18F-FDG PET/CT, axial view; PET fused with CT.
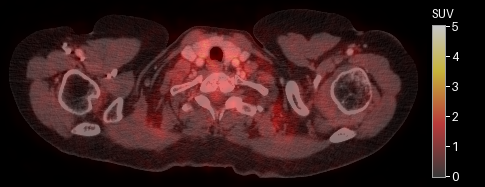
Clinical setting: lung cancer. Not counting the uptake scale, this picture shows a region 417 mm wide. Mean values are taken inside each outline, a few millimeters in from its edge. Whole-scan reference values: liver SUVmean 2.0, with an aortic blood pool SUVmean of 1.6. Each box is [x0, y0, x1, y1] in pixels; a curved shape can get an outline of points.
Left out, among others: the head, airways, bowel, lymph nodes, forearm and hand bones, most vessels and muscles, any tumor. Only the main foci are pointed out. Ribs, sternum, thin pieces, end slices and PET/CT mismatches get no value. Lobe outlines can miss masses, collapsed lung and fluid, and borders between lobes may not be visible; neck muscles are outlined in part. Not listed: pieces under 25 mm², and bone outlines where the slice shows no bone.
Level of the thoracic inlet.
[{"structure": "left thyroid lobe", "location": "[217, 37, 240, 64]", "uptake": "SUVmean about 1.6, below the liver"}, {"structure": "right thyroid lobe", "location": "[193, 37, 216, 57]", "uptake": "SUVmean about 1.8, similar to the liver"}, {"structure": "left deep back muscles", "location": "[222, 111, 247, 135]", "uptake": "SUVmean about 0.7"}, {"structure": "right deep back muscles", "location": "[183, 108, 210, 132]", "uptake": "SUVmean about 0.6"}, {"structure": "left clavicle", "location": "[286, 81, 308, 114]"}, {"structure": "right clavicle", "location": "[104, 98, 124, 121]"}, {"structure": "left humerus", "location": "[330, 67, 371, 114]", "uptake": "SUVmean about 0.4"}, {"structure": "right humerus", "location": "[58, 69, 100, 116]", "uptake": "SUVmean about 0.4"}, {"structure": "left scapula", "location": "[330, 128, 353, 142] and [313, 75, 320, 91]"}, {"structure": "right scapula", "location": "[74, 122, 99, 135]"}, {"structure": "vertebrae (parts of two levels)", "location": "[200, 73, 233, 92] and [196, 96, 213, 117] and [200, 96, 208, 101] and [226, 98, 255, 115] and [226, 104, 233, 107] and [183, 104, 190, 110]", "uptake": "SUVmean about 1.5"}, {"structure": "right rib", "location": "[171, 79, 197, 93]"}, {"structure": "left ribs", "location": "[240, 80, 267, 93] and [252, 104, 261, 110]"}]